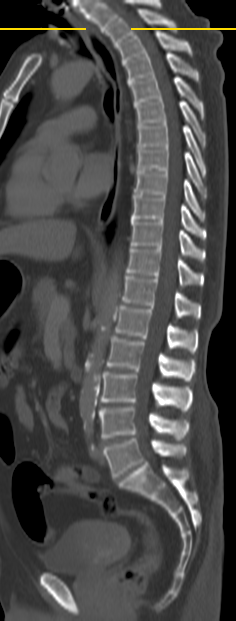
The yellow line on this side view shows where the following axial slice lies.
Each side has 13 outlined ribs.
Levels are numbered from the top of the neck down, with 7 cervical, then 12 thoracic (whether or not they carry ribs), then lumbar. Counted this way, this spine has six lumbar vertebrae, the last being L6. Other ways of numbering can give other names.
The line crosses the T2 vertebral body.
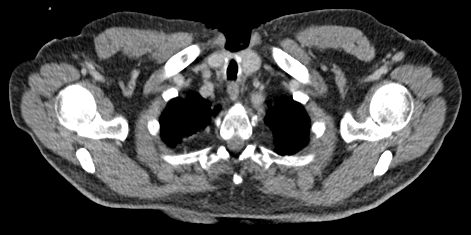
Axial CT, soft-tissue window.
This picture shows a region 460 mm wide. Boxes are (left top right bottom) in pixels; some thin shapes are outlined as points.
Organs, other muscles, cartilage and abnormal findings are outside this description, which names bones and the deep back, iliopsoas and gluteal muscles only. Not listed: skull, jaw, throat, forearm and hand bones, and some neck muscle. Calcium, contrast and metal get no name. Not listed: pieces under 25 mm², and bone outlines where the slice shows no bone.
On this slice:
- Part of T1: (229 104 243 112)
- T2 vertebra: (220 112 251 138) and (233 174 240 183)
- Part of T3: (240 145 269 167) and (201 147 228 167)
- Left 1st rib: (294 89 307 102)
- Left 2nd rib: (312 123 324 136)
- Left 3rd rib: (261 148 311 164)
- Right 1st rib: (163 90 176 99)
- Right 2nd rib: (149 120 159 133)
- Right 3rd rib: (165 150 208 163)
- Left clavicle: (273 49 309 83)
- Right clavicle: (164 45 199 77)
- Left humerus: (370 83 412 132)
- Right humerus: (55 85 97 131)
- Left scapula: (341 113 392 141) and (374 151 391 175)
- Right scapula: (76 112 127 139) and (76 148 94 171)
- Left deep back muscles: (242 160 270 182)
- Right deep back muscles: (200 160 230 182)